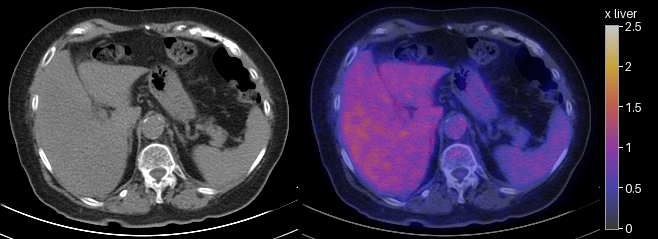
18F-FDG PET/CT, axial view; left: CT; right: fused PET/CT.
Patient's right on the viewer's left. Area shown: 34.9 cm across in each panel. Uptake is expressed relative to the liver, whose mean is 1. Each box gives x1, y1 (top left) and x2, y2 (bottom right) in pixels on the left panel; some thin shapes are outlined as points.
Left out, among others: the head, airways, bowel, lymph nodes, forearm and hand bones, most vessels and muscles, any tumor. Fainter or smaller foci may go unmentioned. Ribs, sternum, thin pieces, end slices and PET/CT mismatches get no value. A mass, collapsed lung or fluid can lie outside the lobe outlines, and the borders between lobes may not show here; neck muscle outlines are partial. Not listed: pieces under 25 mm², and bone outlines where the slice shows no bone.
Abdomen.
The left adrenal is at x1=174 y1=126 x2=185 y2=144. Right adrenal at x1=128 y1=128 x2=132 y2=153. The liver is at x1=37 y1=50 x2=148 y2=197, here 1.0 times the whole liver's mean. The pancreas is at x1=202 y1=118 x2=226 y2=147. Spleen x1=193 y1=107 x2=266 y2=184: about 0.7 x liver. Stomach with its contents, x1=148 y1=64 x2=194 y2=120, about 0.6 x liver. Aorta x1=142 y1=114 x2=164 y2=138: about 0.8 x liver. The IVC is at x1=126 y1=121 x2=134 y2=127. The portal or splenic vein is at x1=97 y1=108 x2=106 y2=118. Left paraspinal muscles, x1=165 y1=186 x2=204 y2=208, about 0.3 x liver. Right paraspinal muscles, x1=111 y1=189 x2=154 y2=212, about 0.3 x liver. Vertebrae (parts of two levels), x1=139 y1=144 x2=175 y2=187 and x1=148 y1=182 x2=169 y2=202, about 0.6 x liver. Right ribs: x1=42 y1=47 x2=54 y2=65 and x1=33 y1=95 x2=37 y2=110 and x1=39 y1=149 x2=51 y2=171 and x1=120 y1=191 x2=126 y2=196 and x1=81 y1=198 x2=102 y2=206. Left ribs: x1=227 y1=41 x2=240 y2=54 and x1=249 y1=69 x2=257 y2=78 and x1=264 y1=101 x2=269 y2=114 and x1=249 y1=148 x2=265 y2=172 and x1=179 y1=171 x2=184 y2=177 and x1=198 y1=188 x2=214 y2=193.